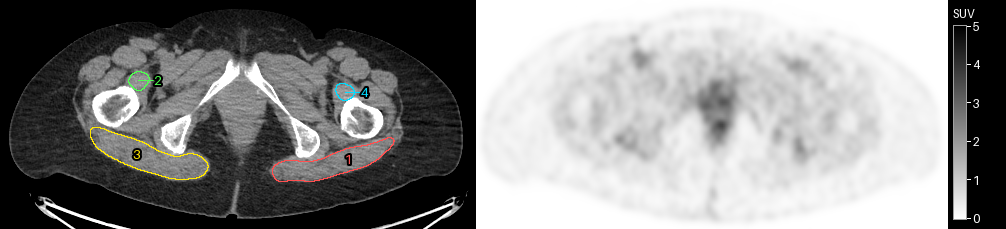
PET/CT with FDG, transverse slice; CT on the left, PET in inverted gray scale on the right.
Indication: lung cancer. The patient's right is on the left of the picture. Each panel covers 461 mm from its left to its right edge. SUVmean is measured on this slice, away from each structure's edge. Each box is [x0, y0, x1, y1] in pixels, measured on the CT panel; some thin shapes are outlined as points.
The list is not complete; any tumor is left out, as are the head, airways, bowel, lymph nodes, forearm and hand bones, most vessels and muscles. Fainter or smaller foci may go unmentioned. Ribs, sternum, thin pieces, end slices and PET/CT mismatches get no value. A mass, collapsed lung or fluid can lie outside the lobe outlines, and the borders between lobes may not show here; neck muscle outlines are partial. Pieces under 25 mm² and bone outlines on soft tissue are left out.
Pelvic level.
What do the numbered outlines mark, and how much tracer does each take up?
1: left gluteus maximus, SUVmean 0.7
2: right iliopsoas, SUVmean 1.0
3: right gluteus maximus, SUVmean 0.7
4: left iliopsoas, SUVmean 0.9
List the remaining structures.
Left ischium and pubic bone: outline 253,63 288,114 317,133 319,145 310,156 297,156 297,140 288,118 245,76 244,66; SUVmean 1.1
Right ischium: [161, 115, 190, 153]; SUVmean 1.1
Right pubic bone: outline 230,60 238,64 238,74 200,104 210,87 222,76
Left femur: [341, 98, 383, 138]; SUVmean 0.8
Right femur: [92, 86, 138, 127]; SUVmean 0.8